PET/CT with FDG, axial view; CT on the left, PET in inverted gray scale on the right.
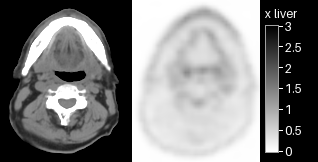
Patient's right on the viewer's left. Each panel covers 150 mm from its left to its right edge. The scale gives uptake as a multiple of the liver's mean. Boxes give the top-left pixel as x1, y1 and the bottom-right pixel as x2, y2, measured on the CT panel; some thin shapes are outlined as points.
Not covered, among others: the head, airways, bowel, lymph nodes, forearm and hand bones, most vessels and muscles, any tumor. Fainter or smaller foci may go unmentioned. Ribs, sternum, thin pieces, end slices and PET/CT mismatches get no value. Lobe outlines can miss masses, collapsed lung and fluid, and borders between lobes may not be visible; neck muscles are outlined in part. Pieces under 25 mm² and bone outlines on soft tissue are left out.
Level of the upper cervical spine.
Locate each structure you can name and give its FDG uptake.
| Structure | Location |
|---|---|
| cervical vertebrae (parts of two levels) | x1=47 y1=85 x2=86 y2=124 and x1=56 y1=110 x2=61 y2=123 |